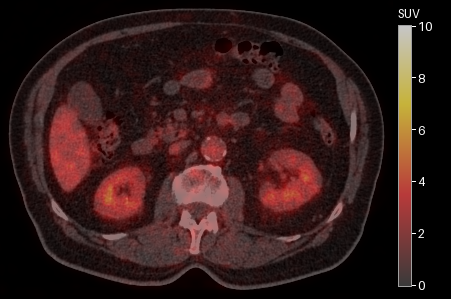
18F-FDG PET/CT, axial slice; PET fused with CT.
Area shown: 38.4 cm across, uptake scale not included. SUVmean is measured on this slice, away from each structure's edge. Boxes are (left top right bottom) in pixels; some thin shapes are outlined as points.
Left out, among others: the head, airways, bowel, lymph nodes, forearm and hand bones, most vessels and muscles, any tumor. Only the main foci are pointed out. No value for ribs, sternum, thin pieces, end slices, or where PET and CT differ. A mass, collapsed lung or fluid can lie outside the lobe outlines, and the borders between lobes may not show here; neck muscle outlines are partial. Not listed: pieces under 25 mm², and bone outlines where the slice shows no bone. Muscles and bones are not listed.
Abdominal level.
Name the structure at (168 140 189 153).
Inferior vena cava.
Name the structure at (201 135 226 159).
Aorta, SUVmean 2.6.
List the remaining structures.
Left kidney: (259 149 321 210); SUVmean 3.1
Pancreas: (158 119 187 141); SUVmean 1.5
Gallbladder: (68 82 101 124); SUVmean 0.9
Liver: (48 105 89 190); SUVmean 2.9
Right kidney: (94 166 144 218); SUVmean 3.4
On PET there is increased uptake at (106 188 110 200), in or next to the right kidney (peak SUV 5.1 in this picture).